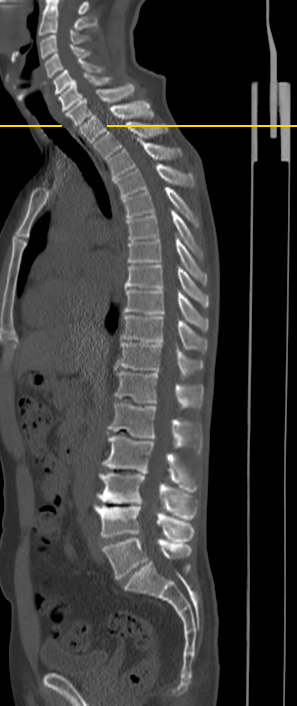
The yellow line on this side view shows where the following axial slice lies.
Level: T1.
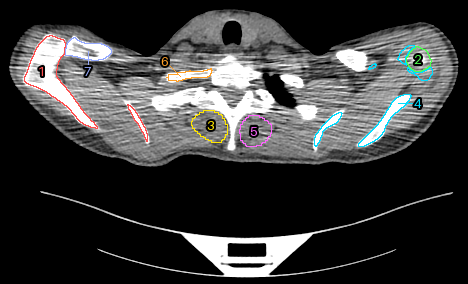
CT, axial slice, soft-tissue window.
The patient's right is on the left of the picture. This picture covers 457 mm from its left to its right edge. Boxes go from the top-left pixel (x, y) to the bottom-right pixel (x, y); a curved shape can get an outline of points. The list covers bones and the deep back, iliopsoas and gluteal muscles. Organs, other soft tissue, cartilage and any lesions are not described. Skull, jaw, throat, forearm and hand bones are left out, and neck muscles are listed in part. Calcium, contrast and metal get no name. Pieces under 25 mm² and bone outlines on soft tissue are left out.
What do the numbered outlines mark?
1: right scapula
2: left humerus
3: right deep back muscles
4: left scapula
5: left deep back muscles
6: right 1st rib
7: right clavicle
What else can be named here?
Part of C7: (220, 57) to (231, 62)
T1 vertebra: (212, 63) to (248, 88)
Part of T2: outline (246, 90) (250, 90) (252, 98) (262, 101) (268, 111) (245, 113) (234, 127) (234, 148) (228, 150) (231, 127) (225, 115) (219, 109) (199, 108) (195, 101) (209, 92) (216, 92) (229, 109) (234, 109) (242, 102)
Left 1st rib: (282, 75) to (302, 86) and (249, 68) to (260, 78)
Left 2nd rib: (299, 106) to (316, 119) and (255, 89) to (272, 104)
Right 2nd rib: (152, 88) to (205, 109)
Left clavicle: (336, 49) to (376, 70)